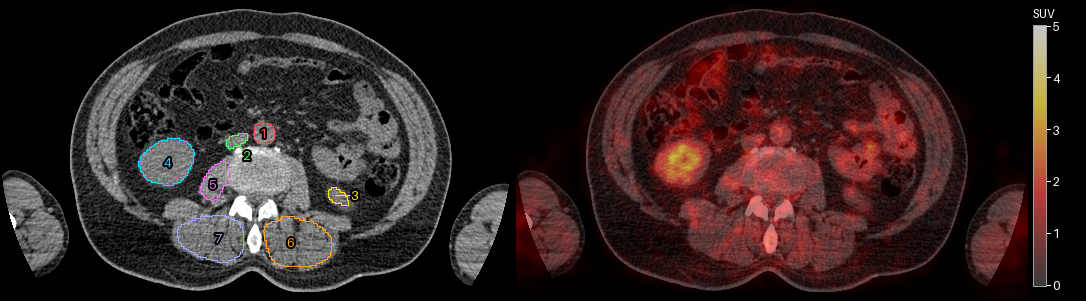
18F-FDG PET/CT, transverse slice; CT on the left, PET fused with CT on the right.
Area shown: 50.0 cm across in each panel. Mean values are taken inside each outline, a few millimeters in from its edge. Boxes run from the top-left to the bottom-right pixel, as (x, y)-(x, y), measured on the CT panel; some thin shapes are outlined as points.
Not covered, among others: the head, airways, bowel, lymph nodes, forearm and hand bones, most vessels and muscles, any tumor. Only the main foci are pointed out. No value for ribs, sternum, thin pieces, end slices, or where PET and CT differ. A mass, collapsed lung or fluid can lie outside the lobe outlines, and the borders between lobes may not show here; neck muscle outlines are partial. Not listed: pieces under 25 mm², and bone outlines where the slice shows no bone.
Abdominal level.
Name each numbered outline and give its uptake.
1: aorta, SUVmean 1.6
2: inferior vena cava
3: left kidney
4: right kidney, SUVmean 2.4
5: right psoas, SUVmean 1.2
6: left deep back muscles, SUVmean 0.9
7: right deep back muscles, SUVmean 0.8
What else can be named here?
Left psoas: (288, 161)-(308, 206); SUVmean 0.7
Vertebrae (parts of two levels): (243, 147)-(263, 155) and (229, 196)-(243, 215) and (269, 200)-(277, 217) and (238, 203)-(251, 217) and (260, 204)-(270, 217) and (248, 226)-(260, 251); SUVmean 1.8